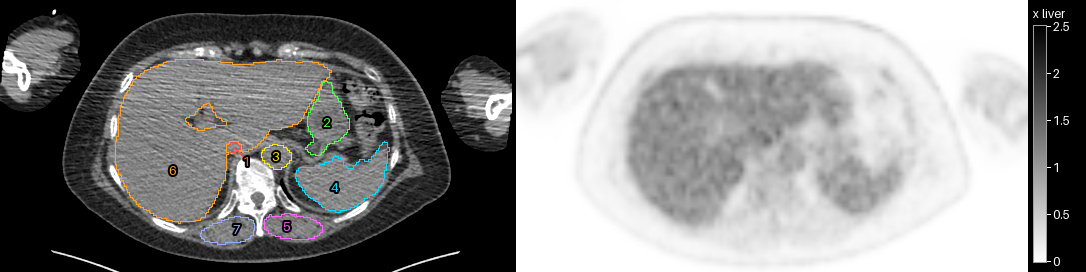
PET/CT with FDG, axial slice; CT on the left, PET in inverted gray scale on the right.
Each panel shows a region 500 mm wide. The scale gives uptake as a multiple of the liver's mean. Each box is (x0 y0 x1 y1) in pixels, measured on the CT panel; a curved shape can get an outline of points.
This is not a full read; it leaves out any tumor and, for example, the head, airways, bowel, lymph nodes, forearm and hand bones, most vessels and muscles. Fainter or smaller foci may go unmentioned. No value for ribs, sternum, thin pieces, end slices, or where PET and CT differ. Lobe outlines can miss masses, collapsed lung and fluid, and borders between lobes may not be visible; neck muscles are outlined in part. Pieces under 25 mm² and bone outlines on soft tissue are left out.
Abdomen.
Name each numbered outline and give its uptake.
1: inferior vena cava
2: stomach, mean uptake 0.7 times the liver's
3: aorta, mean uptake 0.9 times the liver's
4: spleen, mean uptake 0.9 times the liver's
5: left deep back muscles, mean uptake 0.3 times the liver's
6: liver, mean uptake on this slice 1.0 times the whole liver's mean
7: right deep back muscles, mean uptake 0.3 times the liver's
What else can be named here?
Left lower lobe: (281 181 292 200)
Portal and splenic vein: (195 104 214 129) and (345 139 350 146)
Left humerus: (485 93 511 119); mean uptake 0.3 times the liver's
Right humerus: (3 50 30 90); mean uptake 0.3 times the liver's
Vertebrae (parts of two levels): (237 159 274 209) and (240 208 267 235); mean uptake 0.7 times the liver's
Right ribs: (121 73 133 90) and (111 116 116 135) and (109 165 122 189) and (217 191 237 218) and (152 217 183 232)
Left ribs: (365 70 379 79) and (389 105 394 119) and (391 150 397 165) and (276 188 299 212) and (335 202 368 221)